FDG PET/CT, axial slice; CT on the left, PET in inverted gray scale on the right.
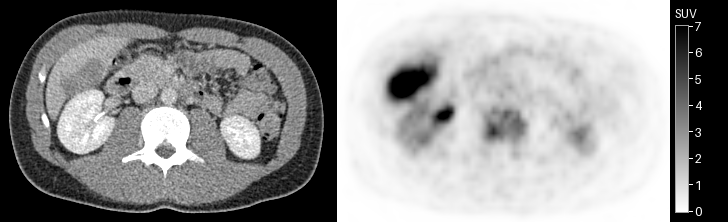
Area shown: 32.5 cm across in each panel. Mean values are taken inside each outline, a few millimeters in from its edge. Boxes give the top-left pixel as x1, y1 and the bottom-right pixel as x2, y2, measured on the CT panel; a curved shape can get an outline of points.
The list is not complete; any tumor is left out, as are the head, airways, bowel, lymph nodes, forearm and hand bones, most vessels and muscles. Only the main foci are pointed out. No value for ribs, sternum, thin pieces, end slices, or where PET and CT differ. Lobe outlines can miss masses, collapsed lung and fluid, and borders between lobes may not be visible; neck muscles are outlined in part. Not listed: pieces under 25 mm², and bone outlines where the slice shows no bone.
The slice passes through the abdomen.
[{"structure": "left kidney", "location": "x1=221 y1=116 x2=260 y2=159", "uptake": "SUVmean 2.4"}, {"structure": "right kidney", "location": "x1=57 y1=89 x2=113 y2=152", "uptake": "SUVmean 2.9"}, {"structure": "liver", "location": "outline 101,36 124,36 127,43 116,50 106,72 95,82 99,74 97,65 84,63 59,70 50,80 50,93 63,103 55,117 51,117 45,92 54,64 71,47", "uptake": "SUVmean 1.6"}, {"structure": "pancreas", "location": "x1=131 y1=55 x2=164 y2=79", "uptake": "SUVmean 1.9"}, {"structure": "aorta", "location": "x1=161 y1=87 x2=176 y2=103", "uptake": "SUVmean 1.8"}, {"structure": "inferior vena cava", "location": "x1=133 y1=81 x2=156 y2=102", "uptake": "SUVmean 1.4"}, {"structure": "left deep back muscles", "location": "x1=170 y1=163 x2=244 y2=202", "uptake": "SUVmean 0.6"}, {"structure": "right deep back muscles", "location": "x1=76 y1=164 x2=161 y2=200", "uptake": "SUVmean 0.7"}, {"structure": "left psoas", "location": "x1=190 y1=110 x2=224 y2=157", "uptake": "SUVmean 0.8"}, {"structure": "right psoas", "location": "x1=110 y1=109 x2=140 y2=151", "uptake": "SUVmean 0.7"}, {"structure": "vertebra", "location": "x1=122 y1=107 x2=196 y2=172", "uptake": "SUVmean 3.4"}, {"structure": "right ribs", "location": "x1=39 y1=73 x2=44 y2=80 and x1=42 y1=115 x2=47 y2=125"}]
On PET there is increased uptake at x1=95 y1=105 x2=116 y2=125, in or next to the right kidney (peak above SUV 7, the top of the scale).
There is also increased uptake at x1=50 y1=63 x2=99 y2=101 (peak above SUV 7, the top of the scale).